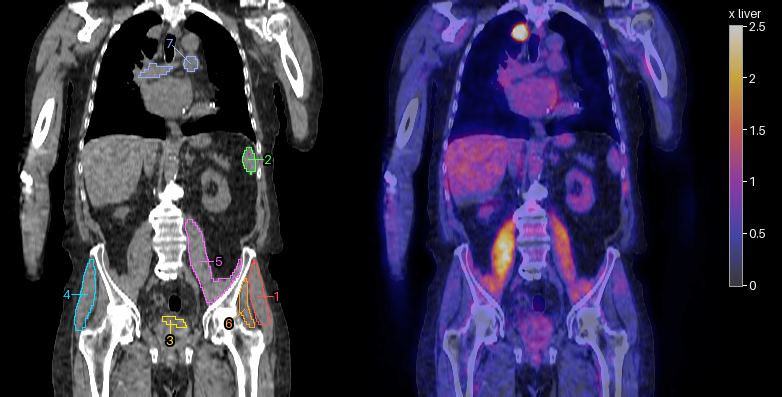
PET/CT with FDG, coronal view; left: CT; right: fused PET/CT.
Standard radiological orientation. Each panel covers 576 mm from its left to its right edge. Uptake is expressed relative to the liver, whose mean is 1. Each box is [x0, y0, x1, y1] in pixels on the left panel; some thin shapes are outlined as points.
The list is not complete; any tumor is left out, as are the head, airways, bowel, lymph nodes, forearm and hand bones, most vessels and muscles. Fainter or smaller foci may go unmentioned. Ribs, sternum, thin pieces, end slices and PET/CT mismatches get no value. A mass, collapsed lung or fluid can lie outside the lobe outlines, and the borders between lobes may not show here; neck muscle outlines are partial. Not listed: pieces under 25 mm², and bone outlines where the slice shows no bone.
The plane lies in the middle of the trunk.
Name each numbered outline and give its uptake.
1: left gluteus medius, mean uptake 0.6 times the liver's
2: spleen, mean uptake 0.8 times the liver's
3: urinary bladder, peak uptake 1.1 times the liver's mean
4: right gluteus medius, mean uptake 0.6 times the liver's
5: left iliopsoas, mean uptake 1.2 times the liver's
6: left gluteus minimus, mean uptake 0.4 times the liver's
7: pulmonary artery, mean uptake 0.8 times the liver's
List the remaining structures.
Left adrenal gland: [185, 150, 194, 165]
Left kidney: [201, 169, 230, 212]; mean uptake 0.9 times the liver's
Right kidney: [113, 206, 128, 218]
Liver: [83, 134, 144, 208]; mean uptake on this slice 1.0 times the whole liver's mean
Left lower lobe: [182, 113, 254, 140]; mean uptake 0.2 times the liver's
Right lower lobe: [85, 97, 164, 143]; mean uptake 0.4 times the liver's
Right middle lobe: [94, 75, 139, 112]; mean uptake 0.3 times the liver's
Left upper lobe: [186, 13, 249, 121]; mean uptake 0.2 times the liver's
Right upper lobe: [100, 13, 161, 77]; mean uptake 0.3 times the liver's
Pancreas: [214, 156, 229, 171]
Stomach: [190, 134, 210, 146]; mean uptake 0.9 times the liver's
Myocardium: [192, 100, 212, 115]
Left atrium: [145, 78, 190, 115]; mean uptake 0.9 times the liver's
Aorta: [165, 150, 178, 180] and [181, 34, 197, 49]; mean uptake 0.8 times the liver's
Left iliac vein: [183, 266, 198, 293]
Right iliac vein: [146, 275, 153, 290]
Inferior vena cava: [142, 141, 157, 174]; mean uptake 0.8 times the liver's
Right gluteus minimus: outline 97,272 99,272 104,281 107,302 104,312 98,321 95,321 91,327 87,327 94,315 99,296; mean uptake 0.5 times the liver's
Right iliopsoas: [106, 222, 150, 299]; mean uptake 1.3 times the liver's outside the focus
Left ilium and acetabulum: outline 244,247 254,250 255,255 252,256 249,268 240,284 235,300 235,315 219,315 214,321 210,321 207,337 204,337 202,319 206,309 216,300 219,300 222,294 228,291 231,284 239,277; mean uptake 0.6 times the liver's
Left inferior pubic (ischiopubic) ramus: [185, 347, 191, 362]
Right ilium and acetabulum: outline 98,244 103,244 103,265 110,280 128,300 131,300 137,309 139,337 135,333 135,325 131,324 127,318 122,318 121,315 109,315 108,306 110,300 105,281 100,274 95,256 90,255 93,247 97,247; mean uptake 0.6 times the liver's
Right inferior pubic (ischiopubic) ramus: [150, 347, 156, 362]
Sacrum: [160, 272, 175, 277]
Left clavicle: [241, 0, 264, 5]
Left femur: [211, 316, 263, 396]; mean uptake 0.3 times the liver's
Right femur: [79, 313, 132, 396]; mean uptake 0.4 times the liver's
Left humerus: outline 274,13 284,13 287,16 289,24 286,28 285,37 287,46 292,55 295,56 295,62 303,81 302,96 296,96 282,62 280,44 273,37 270,37 267,30 268,19; mean uptake 0.4 times the liver's
Right humerus: [32, 97, 53, 149] and [21, 172, 31, 183]; mean uptake 0.2 times the liver's
Left scapula: outline 269,0 277,0 278,3 283,3 283,8 282,12 272,12 268,16 266,30 271,40 264,40 256,30 248,27 246,22 247,19 260,19 266,12; mean uptake 0.6 times the liver's
Right scapula: [70, 3, 102, 43]; mean uptake 0.6 times the liver's
Vertebrae (parts of six levels): [151, 0, 189, 18] and [168, 19, 178, 24] and [166, 188, 172, 190] and [152, 194, 180, 215] and [152, 219, 185, 240] and [154, 244, 185, 268]; mean uptake 0.8 times the liver's
Right ribs: [134, 0, 153, 15] and [110, 25, 118, 37] and [101, 44, 105, 55] and [95, 63, 99, 74] and [92, 81, 95, 93] and [89, 100, 92, 112] and [85, 119, 88, 127] and [80, 141, 82, 149] and [78, 163, 81, 174] and [81, 191, 84, 199]
Left ribs: outline 192,3 196,3 197,6 203,6 204,9 210,9 211,13 215,13 215,15 218,16 221,24 219,24 218,21 214,21 213,18 209,18 209,16 205,15 204,12 199,12 198,8 190,8 and [231, 31, 239, 43] and [239, 50, 245, 58] and [244, 69, 247, 77] and [244, 84, 249, 96] and [248, 103, 251, 112] and [252, 119, 255, 130] and [257, 141, 260, 152] and [258, 169, 259, 177]
Focal uptake in the right lung field, in or next to the right upper lobe, at [148, 22, 164, 40]: peak above 2.5 times the liver's mean, the top of the scale. Increased uptake in the right iliopsoas covers [133, 231, 148, 274] (peak above 2.5 times the liver's mean, the top of the scale).